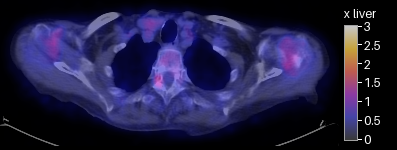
PET/CT with FDG, axial view; fused image.
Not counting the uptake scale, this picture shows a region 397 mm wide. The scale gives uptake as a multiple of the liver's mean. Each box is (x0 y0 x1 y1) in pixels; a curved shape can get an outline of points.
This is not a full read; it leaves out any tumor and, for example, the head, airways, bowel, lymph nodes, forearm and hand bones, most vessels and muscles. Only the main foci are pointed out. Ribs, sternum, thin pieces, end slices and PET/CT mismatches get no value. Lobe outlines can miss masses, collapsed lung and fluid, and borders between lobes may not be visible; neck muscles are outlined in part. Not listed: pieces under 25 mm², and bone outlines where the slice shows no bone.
The slice passes through the thoracic inlet.
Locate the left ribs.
At (213 47 224 55) and (181 69 187 80) and (230 71 235 81) and (217 92 227 99) and (194 97 206 105).
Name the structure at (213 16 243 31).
Left clavicle.
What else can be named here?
Right thyroid lobe: (154 18 164 27)
Right scapula: outline 54,61 63,62 74,70 78,70 83,61 89,61 94,66 94,71 89,75 90,80 111,108 108,110 77,77 54,66 and (30 29 50 61)
Vertebrae (parts of three levels): (156 49 182 71) and (152 71 186 97) and (143 96 150 101); mean uptake 0.9 times the liver's
Left upper lobe: (185 40 229 89); mean uptake 0.2 times the liver's
Right clavicle: outline 106,14 114,14 115,16 99,26 81,42 68,37 68,32 81,36 92,22
Right deep back muscles: (143 92 162 115); mean uptake 0.5 times the liver's
Left humerus: (295 57 300 61)
Left thyroid lobe: (177 19 183 26)
Left deep back muscles: (170 93 190 113); mean uptake 0.5 times the liver's
Right upper lobe: (113 36 158 90); mean uptake 0.3 times the liver's
Right ribs: (114 44 125 52) and (106 67 112 76) and (151 68 156 77) and (110 88 120 94) and (129 90 143 102)
Left scapula: outline 266,39 282,50 279,53 271,47 262,52 263,69 266,72 294,62 300,62 299,67 267,78 257,87 257,92 226,113 224,107 256,81 258,46